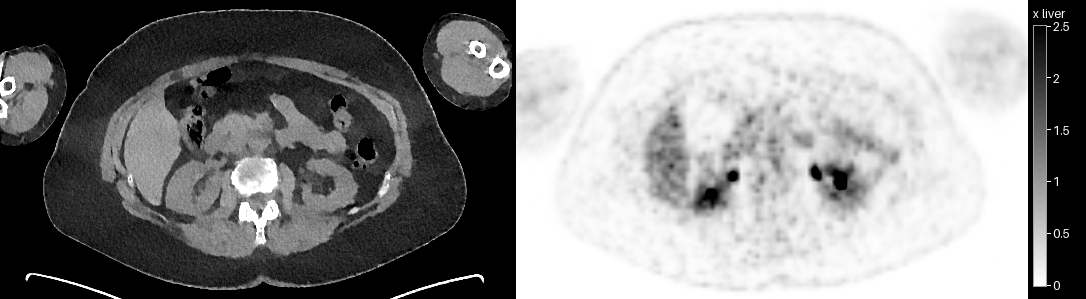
18F-FDG PET/CT, axial slice; left: CT; right: PET, darker meaning more uptake.
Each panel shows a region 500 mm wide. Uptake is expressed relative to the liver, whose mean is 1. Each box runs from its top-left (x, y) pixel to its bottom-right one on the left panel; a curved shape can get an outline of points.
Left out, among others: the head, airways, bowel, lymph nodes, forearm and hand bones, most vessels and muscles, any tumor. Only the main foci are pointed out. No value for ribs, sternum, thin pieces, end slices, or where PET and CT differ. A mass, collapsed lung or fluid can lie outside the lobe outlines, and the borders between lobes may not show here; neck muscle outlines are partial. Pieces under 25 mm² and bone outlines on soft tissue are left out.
Abdominal level.
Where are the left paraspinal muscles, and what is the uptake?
At (268, 215) to (328, 251); about 0.2 x liver.
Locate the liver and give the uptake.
At (124, 96) to (180, 204); mean uptake on this slice 1.0 times the whole liver's mean.
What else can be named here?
Right rib: (127, 175) to (131, 183)
Pancreas: (215, 113) to (254, 132); about 0.9 x liver
Right paraspinal muscles: (188, 221) to (253, 254); about 0.2 x liver
Left kidney: (302, 159) to (357, 210)
Aorta: (249, 136) to (268, 150)
Vertebrae (parts of two levels): (232, 157) to (278, 195) and (269, 200) to (278, 216) and (238, 202) to (248, 222) and outline (267, 206) (271, 209) (274, 218) (267, 219) (264, 223) (263, 244) (256, 244) (258, 226) (252, 221) (247, 221) (245, 217) (249, 208) (255, 212) (258, 219) (261, 219) (262, 212); about 0.7 x liver
IVC: (221, 136) to (244, 152); about 0.9 x liver
Right psoas muscle: (221, 172) to (233, 207)
Right kidney: (166, 160) to (218, 215)
Left ribs: (380, 172) to (390, 194) and (351, 208) to (357, 213)
Left psoas muscle: (280, 164) to (293, 197)
On PET there is increased uptake at (295, 165) to (305, 179) and (314, 168) to (332, 189), in or next to the left kidney (highest among them: peak above the display maximum of 2.5 x liver). On PET there is increased uptake at (182, 188) to (203, 206) and (211, 171) to (221, 181), in or next to the right kidney (highest among them: peak above the display maximum of 2.5 x liver).